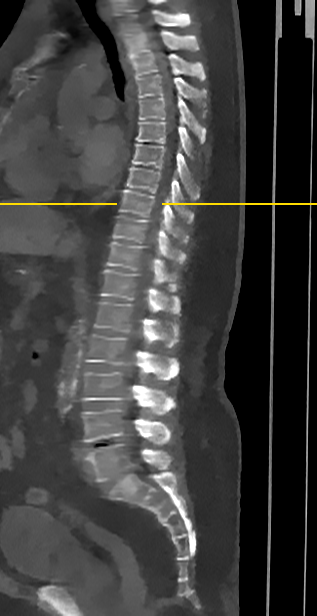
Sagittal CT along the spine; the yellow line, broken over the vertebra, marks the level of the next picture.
The slice is at T9.
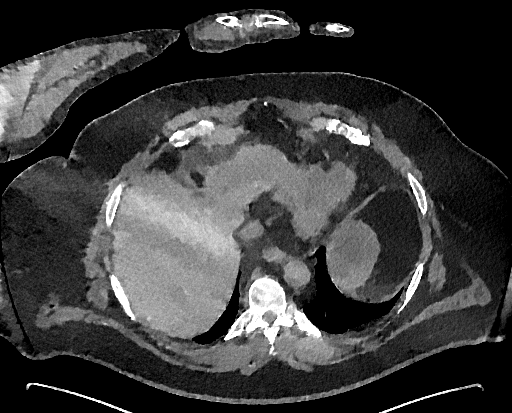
CT, axial slice, soft-tissue window.
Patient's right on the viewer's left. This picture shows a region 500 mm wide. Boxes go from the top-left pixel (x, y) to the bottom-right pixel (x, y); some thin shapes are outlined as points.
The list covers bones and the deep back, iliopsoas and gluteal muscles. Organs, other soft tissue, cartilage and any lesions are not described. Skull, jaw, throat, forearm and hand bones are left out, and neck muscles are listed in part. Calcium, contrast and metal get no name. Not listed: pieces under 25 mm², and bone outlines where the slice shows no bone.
| Structure | Location |
|---|---|
| part of T8 | (265, 329) to (277, 342) |
| T9 vertebra | (242, 279) to (297, 337) |
| left 7th rib | (408, 172) to (425, 213) |
| left 8th rib | (401, 264) to (422, 308) |
| left 9th rib | outline (289, 306) (303, 315) (319, 331) (320, 336) (302, 330) (288, 315) |
| right 7th rib | (106, 184) to (120, 225) |
| right 8th rib | (111, 275) to (133, 319) |
| right 9th rib | (224, 311) to (250, 339) |
| left deep back muscles | (275, 331) to (330, 362) |
| right deep back muscles | (215, 334) to (267, 366) |